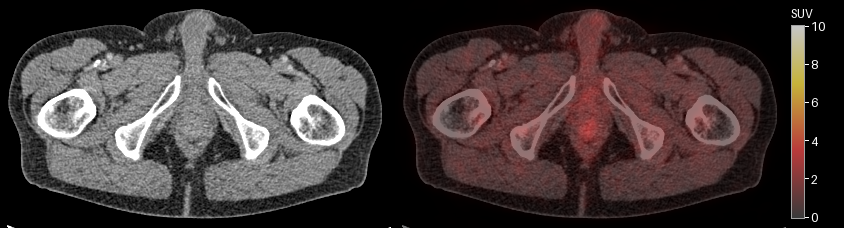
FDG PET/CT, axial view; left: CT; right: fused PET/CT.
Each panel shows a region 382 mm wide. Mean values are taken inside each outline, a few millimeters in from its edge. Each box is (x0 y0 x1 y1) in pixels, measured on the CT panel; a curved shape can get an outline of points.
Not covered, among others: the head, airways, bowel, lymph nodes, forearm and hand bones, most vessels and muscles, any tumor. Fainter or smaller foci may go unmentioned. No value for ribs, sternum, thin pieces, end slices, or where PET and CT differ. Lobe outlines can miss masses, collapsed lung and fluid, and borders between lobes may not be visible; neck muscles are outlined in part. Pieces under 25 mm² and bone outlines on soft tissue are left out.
The slice passes through the pelvis.
On this slice:
Left gluteus maximus: (207 153 336 199); SUVmean 0.8
Right gluteus maximus: (46 145 169 196); SUVmean 0.8
Left iliopsoas: (292 77 311 98); SUVmean 1.1
Right iliopsoas: (80 71 99 92); SUVmean 1.0
Left inferior pubic (ischiopubic) ramus and ischium: outline 210,77 219,83 223,96 243,119 268,131 265,147 256,158 247,159 244,155 246,148 240,131 209,93 207,80; SUVmean 1.2
Right inferior pubic (ischiopubic) ramus and ischium: outline 175,77 180,79 176,99 149,123 140,142 139,156 132,159 124,155 115,138 117,129 145,116; SUVmean 1.1
Left femur: (290 95 344 145); SUVmean 0.9
Right femur: (37 89 95 138); SUVmean 0.8